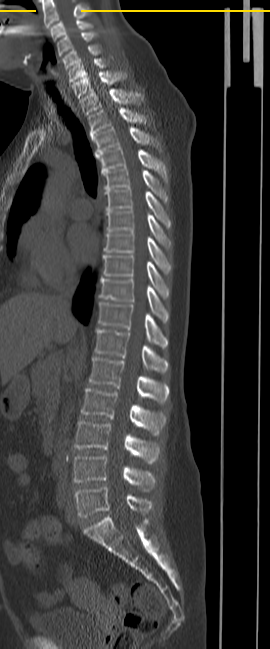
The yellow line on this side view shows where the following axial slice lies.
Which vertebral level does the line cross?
Level: C2.
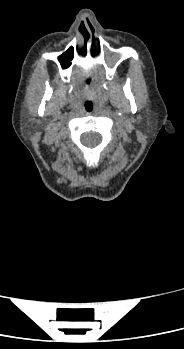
Transverse CT slice, soft-tissue window.
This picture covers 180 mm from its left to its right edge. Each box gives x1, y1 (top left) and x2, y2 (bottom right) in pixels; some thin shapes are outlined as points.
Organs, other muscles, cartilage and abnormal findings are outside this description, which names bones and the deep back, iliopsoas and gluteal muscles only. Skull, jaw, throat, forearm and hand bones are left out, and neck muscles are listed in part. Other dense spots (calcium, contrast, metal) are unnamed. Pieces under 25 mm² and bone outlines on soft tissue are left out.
Labeled structures:
C2 vertebra: x1=70 y1=116 x2=112 y2=166